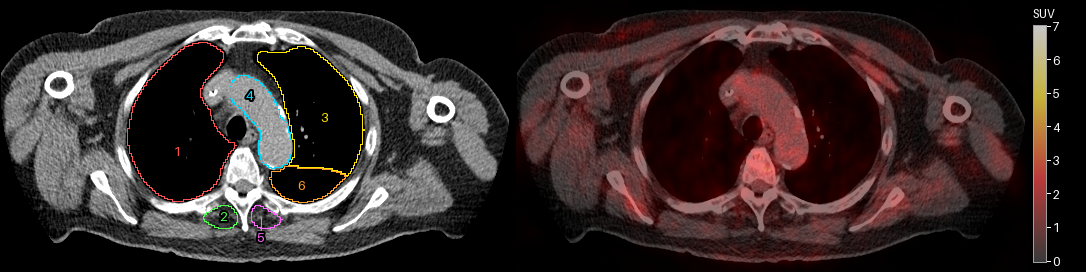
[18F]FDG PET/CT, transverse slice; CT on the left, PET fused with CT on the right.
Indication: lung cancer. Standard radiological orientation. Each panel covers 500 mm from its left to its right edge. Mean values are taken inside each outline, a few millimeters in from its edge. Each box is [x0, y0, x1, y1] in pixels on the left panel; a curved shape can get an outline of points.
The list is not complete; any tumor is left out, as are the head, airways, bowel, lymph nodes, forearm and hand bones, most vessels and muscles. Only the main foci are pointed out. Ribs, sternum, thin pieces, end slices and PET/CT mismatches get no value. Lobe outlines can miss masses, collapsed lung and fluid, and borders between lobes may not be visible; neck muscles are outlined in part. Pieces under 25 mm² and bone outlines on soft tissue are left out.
Chest.
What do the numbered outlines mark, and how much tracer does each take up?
1: right upper lobe, SUVmean 0.5
2: right deep back muscles, SUVmean 0.7
3: left upper lobe, SUVmean 0.5
4: aorta, SUVmean 1.4
5: left deep back muscles, SUVmean 0.6
6: left lower lobe, SUVmean 0.6
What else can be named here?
Left humerus: [427, 96, 454, 122]; SUVmean 0.8
Right humerus: [45, 71, 73, 97]; SUVmean 0.7
Left scapula: outline 379,187 382,187 387,193 386,198 380,204 368,208 356,220 343,228 335,229 335,227 356,217; SUVmean 1.4
Right scapula: outline 97,170 104,173 109,188 120,207 135,222 127,220 114,200 96,186 91,175; SUVmean 0.8
Sternum: [222, 23, 275, 43]
Vertebrae (parts of two levels): [228, 148, 259, 184] and [226, 188, 236, 193] and [248, 189, 257, 195] and outline 226,192 237,194 240,199 259,192 259,198 251,203 245,217 247,230 243,228 240,212 224,195 and [208, 202, 217, 210] and [264, 202, 277, 211]; SUVmean 2.1
Right ribs: [184, 31, 205, 44] and [124, 74, 146, 110] and [120, 148, 131, 178] and [152, 191, 219, 211]
Left ribs: [297, 35, 314, 45] and [351, 77, 367, 104] and [366, 129, 374, 154] and outline 357,177 344,198 316,213 282,212 264,192 292,203 308,205 333,196